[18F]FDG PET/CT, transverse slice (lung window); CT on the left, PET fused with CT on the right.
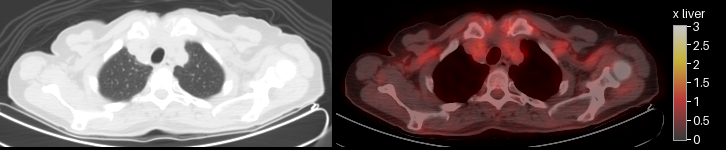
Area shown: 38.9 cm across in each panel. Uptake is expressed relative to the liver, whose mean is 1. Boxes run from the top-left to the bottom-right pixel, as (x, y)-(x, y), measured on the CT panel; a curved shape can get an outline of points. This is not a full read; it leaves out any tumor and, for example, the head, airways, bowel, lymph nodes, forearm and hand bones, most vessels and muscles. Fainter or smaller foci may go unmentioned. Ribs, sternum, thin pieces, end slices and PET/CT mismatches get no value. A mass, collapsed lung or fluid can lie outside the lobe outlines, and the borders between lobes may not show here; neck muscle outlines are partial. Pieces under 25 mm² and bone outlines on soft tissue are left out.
Thoracic level.
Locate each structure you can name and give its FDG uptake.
Structures:
- Left upper lobe: (173, 41)-(225, 99); mean uptake 0.2 times the liver's
- Right upper lobe: (98, 46)-(152, 102); mean uptake 0.2 times the liver's
- Left deep back muscles: (166, 102)-(189, 118); mean uptake 0.3 times the liver's
- Right deep back muscles: (132, 103)-(158, 119); mean uptake 0.3 times the liver's
- Left clavicle: (172, 18)-(197, 35); mean uptake 0.7 times the liver's
- Right clavicle: (126, 22)-(148, 38); mean uptake 0.6 times the liver's
- Left humerus: (273, 59)-(295, 83)
- Left scapula: outline (270, 67) (273, 67) (283, 84) (268, 89) (268, 102) (255, 119) (242, 119) (254, 103) (251, 97) (246, 96) (254, 90) (250, 82) (259, 80); mean uptake 0.3 times the liver's
- Right scapula: outline (49, 84) (55, 84) (61, 97) (74, 109) (105, 109) (110, 112) (111, 117) (94, 116) (86, 121) (83, 128) (73, 127) (74, 117) (70, 109) (52, 93) (42, 89); mean uptake 0.4 times the liver's
- Sternum: (146, 20)-(151, 24)
- Vertebra: outline (160, 71) (170, 76) (171, 90) (183, 96) (188, 104) (170, 100) (162, 109) (153, 101) (138, 101) (140, 97) (151, 92) (152, 76)
- Right ribs: (104, 42)-(121, 60) and (90, 78)-(97, 91) and (107, 103)-(124, 110)
- Left ribs: (204, 44)-(221, 63) and (223, 81)-(231, 94) and (174, 82)-(209, 107)